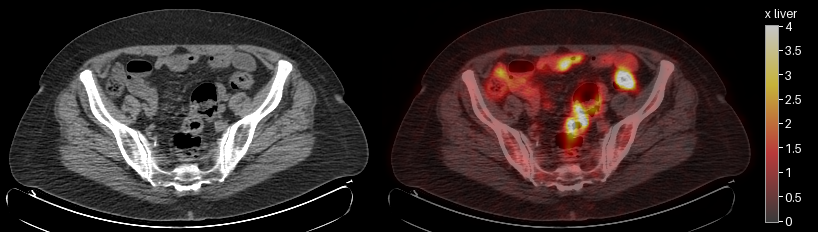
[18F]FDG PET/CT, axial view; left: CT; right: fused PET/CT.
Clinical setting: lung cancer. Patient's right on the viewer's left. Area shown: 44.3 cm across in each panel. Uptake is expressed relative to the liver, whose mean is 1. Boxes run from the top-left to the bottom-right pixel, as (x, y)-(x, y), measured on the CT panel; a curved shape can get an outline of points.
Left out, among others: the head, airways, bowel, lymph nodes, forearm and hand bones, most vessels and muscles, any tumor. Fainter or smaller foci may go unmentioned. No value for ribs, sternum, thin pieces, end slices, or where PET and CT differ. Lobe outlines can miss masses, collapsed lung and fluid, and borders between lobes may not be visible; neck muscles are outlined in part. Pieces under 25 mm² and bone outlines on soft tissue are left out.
Pelvic level.
| Structure | Location | Uptake |
|---|---|---|
| left iliac artery | (222, 95)-(228, 101) | - |
| right iliac artery | (141, 103)-(147, 110) | - |
| left iliac vein | (217, 104)-(225, 113) | - |
| right iliac vein | (146, 108)-(154, 116) | - |
| left deep back muscles | (205, 188)-(211, 191) | - |
| right deep back muscles | (162, 189)-(171, 193) | - |
| left gluteus maximus | outline (299, 135) (306, 135) (311, 140) (310, 149) (302, 158) (236, 192) (224, 192) (224, 185) (229, 179) (265, 153) | mean uptake 0.3 times the liver's |
| right gluteus maximus | outline (64, 145) (93, 153) (127, 175) (144, 182) (153, 191) (153, 197) (146, 199) (121, 192) (71, 168) (60, 153) (60, 148) | mean uptake 0.3 times the liver's |
| left gluteus medius | outline (300, 80) (308, 85) (311, 92) (308, 122) (304, 127) (255, 150) (254, 144) (266, 126) (292, 103) (295, 84) | mean uptake 0.3 times the liver's |
| right gluteus medius | (57, 92)-(118, 156) | mean uptake 0.4 times the liver's |
| left gluteus minimus | outline (289, 81) (291, 94) (287, 106) (279, 114) (262, 123) (262, 119) (279, 103) (284, 87) | - |
| right gluteus minimus | outline (77, 85) (84, 90) (90, 110) (110, 134) (104, 133) (86, 118) (77, 96) | - |
| left iliopsoas | outline (274, 73) (276, 79) (271, 91) (256, 111) (241, 117) (229, 106) (229, 98) (236, 93) (243, 93) (252, 99) | mean uptake 0.3 times the liver's |
| right iliopsoas | (100, 94)-(139, 124) | mean uptake 0.5 times the liver's |
| left ilium | outline (280, 61) (291, 65) (282, 85) (280, 99) (257, 122) (245, 152) (227, 172) (223, 149) (229, 130) (238, 121) (256, 111) (267, 99) (275, 83) | mean uptake 0.8 times the liver's |
| right ilium | outline (85, 70) (90, 71) (94, 87) (106, 111) (136, 133) (147, 159) (146, 174) (139, 174) (126, 161) (112, 130) (94, 115) (86, 88) (80, 79) (80, 74) | mean uptake 0.8 times the liver's |
| sacrum | outline (227, 132) (222, 148) (226, 175) (221, 181) (203, 182) (195, 190) (178, 190) (172, 184) (154, 186) (148, 180) (148, 157) (140, 136) (146, 140) (155, 164) (161, 171) (169, 173) (177, 168) (194, 166) (206, 172) (216, 164) (219, 142) | mean uptake 0.6 times the liver's |
Further areas of uptake in the abdomen or pelvis: (183, 96)-(218, 141), (233, 66)-(253, 89), (175, 55)-(199, 70) and (113, 68)-(125, 79); brightest of these: peak above 4 times the liver's mean, the top of the scale.